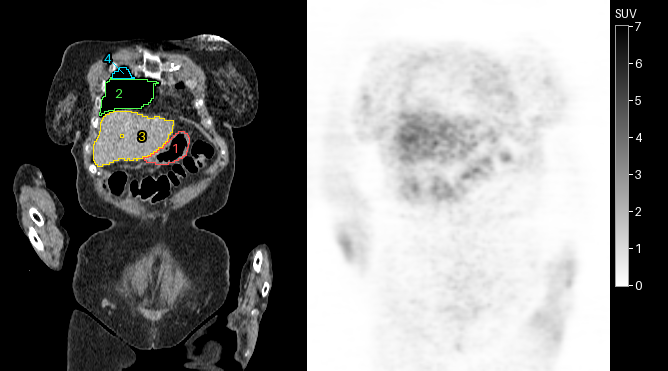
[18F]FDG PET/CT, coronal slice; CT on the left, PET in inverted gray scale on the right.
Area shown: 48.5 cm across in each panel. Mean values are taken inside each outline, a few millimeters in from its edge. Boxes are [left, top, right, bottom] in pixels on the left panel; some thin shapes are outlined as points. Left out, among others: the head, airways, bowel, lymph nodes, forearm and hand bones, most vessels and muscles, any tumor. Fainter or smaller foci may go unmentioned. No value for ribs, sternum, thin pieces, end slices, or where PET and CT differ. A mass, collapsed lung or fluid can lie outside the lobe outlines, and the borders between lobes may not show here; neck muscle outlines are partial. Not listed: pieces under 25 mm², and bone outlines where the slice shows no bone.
The plane lies in the front part of the trunk.
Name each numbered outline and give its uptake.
1: stomach, SUVmean 1.2, below the liver
2: right middle lobe, SUVmean 0.7, well below the liver
3: liver, SUVmean 2.6
4: right upper lobe
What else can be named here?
Left upper lobe: [176, 82, 183, 87]
Sternum: [143, 52, 161, 78]
Right ribs: [109, 64, 114, 70] and [101, 81, 104, 91] and [95, 97, 99, 106] and [91, 118, 96, 125]